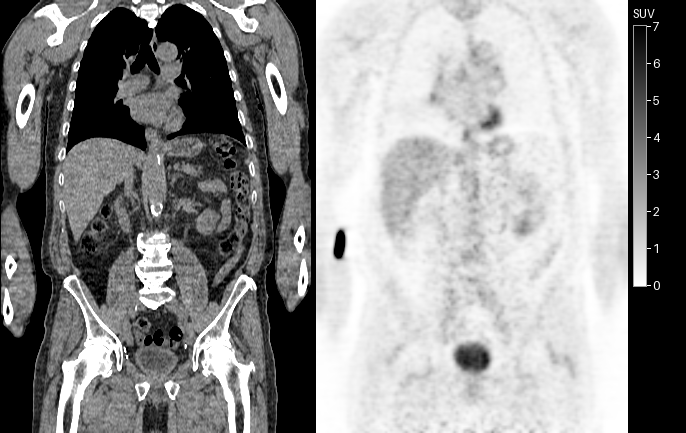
PET/CT with FDG, coronal view; left: CT; right: PET, darker meaning more uptake.
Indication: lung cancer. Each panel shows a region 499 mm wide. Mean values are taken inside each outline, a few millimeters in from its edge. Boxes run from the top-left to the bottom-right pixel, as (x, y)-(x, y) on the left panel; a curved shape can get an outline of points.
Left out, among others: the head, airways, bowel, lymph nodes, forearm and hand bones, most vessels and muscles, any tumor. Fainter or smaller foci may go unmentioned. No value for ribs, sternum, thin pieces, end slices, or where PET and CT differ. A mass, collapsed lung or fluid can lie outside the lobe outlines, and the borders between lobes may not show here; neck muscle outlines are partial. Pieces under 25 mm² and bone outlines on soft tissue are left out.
The plane lies in the middle of the trunk.
Left adrenal at (171, 172)-(181, 186). Bladder (135, 349)-(176, 372): SUV up to 6.5 here. Left kidney at (195, 208)-(217, 233). The liver is at (63, 137)-(143, 241), mean SUV 2.0. Lower lobe of the left lung, (168, 111)-(245, 143), mean SUV 0.2. Lower lobe of the right lung, (66, 107)-(145, 151), mean SUV 0.4. Middle lobe of the right lung, (74, 92)-(123, 111), mean SUV 0.6. The upper lobe of the left lung is at (155, 6)-(236, 115), mean SUV 0.4. The upper lobe of the right lung is at (75, 7)-(152, 98), mean SUV 0.4. Pancreas, (179, 163)-(199, 175), mean SUV 1.4. Stomach with its contents, (165, 135)-(201, 156), mean SUV 1.7. The heart muscle is at (167, 112)-(182, 128), SUV up to 5.2 here. Left atrium (131, 92)-(168, 123): mean SUV 1.4. Aorta (143, 139)-(162, 216) and (158, 43)-(177, 61): mean SUV 1.7. Left iliac artery at (188, 324)-(191, 327). Right iliac artery: (122, 317)-(129, 331) and (129, 306)-(133, 310). The left iliac vein is at outline (171, 298) (179, 300) (187, 311) (187, 327) (191, 328) (193, 332) (191, 344) (186, 344) (185, 342) (188, 332) (183, 327) (180, 315) (169, 310) (166, 306) (166, 302), mean SUV 1.5. The right iliac vein is at (120, 330)-(132, 344) and (129, 291)-(137, 306). The IVC is at (124, 150)-(134, 188). Portal or splenic vein: (173, 163)-(178, 168). Pulmonary artery (118, 77)-(147, 96) and (162, 64)-(180, 78): mean SUV 1.6. Left gluteus medius (242, 292)-(260, 353): mean SUV 0.7. Right gluteus medius, (49, 300)-(70, 359), mean SUV 0.7. Left gluteus minimus (230, 304)-(246, 355): mean SUV 0.8. The right gluteus minimus is at (66, 296)-(83, 353), mean SUV 0.7. Left iliopsoas muscle (173, 244)-(234, 329): mean SUV 0.7. Right iliopsoas muscle, (82, 249)-(133, 331), mean SUV 0.7. Left iliac bone and acetabulum, outline (241, 274) (250, 277) (255, 288) (244, 291) (231, 309) (227, 326) (229, 350) (211, 348) (205, 353) (202, 351) (196, 358) (196, 368) (193, 370) (192, 354) (196, 339) (226, 305), mean SUV 0.8. Left pubis, (165, 381)-(178, 398), mean SUV 0.8. Right iliac bone and acetabulum outline (72, 274) (78, 279) (81, 291) (97, 318) (107, 326) (108, 330) (111, 330) (121, 345) (121, 366) (119, 370) (116, 366) (114, 355) (98, 348) (87, 350) (84, 346) (87, 328) (82, 307) (75, 296) (63, 286) (63, 279): mean SUV 0.9. Right pubis, (135, 382)-(148, 400), mean SUV 0.8. The sacrum is at (143, 300)-(159, 306). The left femur is at (202, 345)-(254, 432), mean SUV 0.6. Right femur (56, 345)-(111, 432): mean SUV 0.6. Left humerus, (266, 62)-(285, 113), mean SUV 0.4. The right humerus is at (16, 84)-(34, 128), mean SUV 0.7. Left scapula, outline (244, 0) (264, 0) (263, 3) (255, 3) (254, 5) (243, 7) (245, 16) (253, 17) (256, 21) (254, 31) (243, 31) (231, 14) (211, 3) (214, 2) (223, 7) (239, 7) (243, 5), mean SUV 1.0. Right scapula outline (94, 0) (96, 0) (95, 6) (68, 22) (64, 28) (61, 42) (56, 46) (49, 46) (47, 39) (55, 33) (55, 24) (47, 16) (36, 16) (37, 11) (41, 7) (55, 4) (64, 17) (76, 17) (83, 13): mean SUV 0.8. Vertebrae (parts of five levels) (132, 0)-(139, 3) and (158, 0)-(163, 1) and (141, 4)-(156, 8) and (141, 11)-(156, 27) and (154, 234)-(164, 237) and (136, 236)-(170, 265) and (135, 266)-(173, 293): mean SUV 1.6. Right ribs at (132, 7)-(139, 16) and (91, 13)-(106, 27) and (80, 41)-(86, 50) and (74, 62)-(79, 70) and (69, 82)-(75, 91) and (68, 99)-(73, 110) and (63, 124)-(68, 134) and (58, 148)-(64, 158) and (59, 172)-(62, 185) and (59, 201)-(64, 211). The left ribs are at (188, 4)-(204, 14) and (160, 6)-(165, 12) and (213, 28)-(219, 36) and (224, 51)-(229, 61) and (229, 71)-(234, 81) and (233, 92)-(240, 100) and (237, 111)-(243, 125) and (246, 135)-(251, 147) and (249, 161)-(253, 175) and (252, 191)-(255, 201).
Focal uptake at the level of the abdomen, 21 cm right of the midline, at (17, 229)-(28, 258): peak above the display maximum of SUV 7.